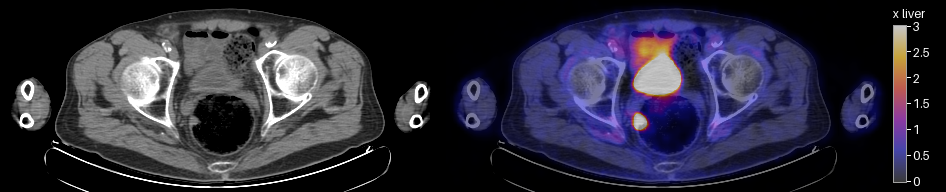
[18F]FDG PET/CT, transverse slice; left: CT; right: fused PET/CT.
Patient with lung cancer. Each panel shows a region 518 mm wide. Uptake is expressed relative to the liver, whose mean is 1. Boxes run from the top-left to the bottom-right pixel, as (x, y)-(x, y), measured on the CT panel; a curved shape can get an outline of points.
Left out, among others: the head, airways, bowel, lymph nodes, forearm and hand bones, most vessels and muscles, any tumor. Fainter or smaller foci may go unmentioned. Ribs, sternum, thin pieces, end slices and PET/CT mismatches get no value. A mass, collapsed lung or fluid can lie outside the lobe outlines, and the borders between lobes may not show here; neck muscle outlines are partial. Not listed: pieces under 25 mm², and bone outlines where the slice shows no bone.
The slice passes through the pelvis.
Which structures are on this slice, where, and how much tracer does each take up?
On this slice:
Urinary bladder: (190, 59)-(237, 90); peak above 3 times the liver's mean, the top of the scale
Left external iliac or femoral artery: (266, 35)-(277, 46)
Right external iliac or femoral artery: (162, 41)-(170, 51)
Left external iliac or femoral vein: (258, 43)-(268, 55)
Right external iliac or femoral vein: (169, 48)-(177, 58)
Left gluteus maximus: outline (350, 111) (355, 111) (358, 117) (357, 127) (352, 133) (310, 144) (260, 166) (243, 166) (244, 160) (252, 152) (291, 131); mean uptake 0.3 times the liver's
Right gluteus maximus: outline (86, 113) (112, 119) (163, 144) (185, 151) (199, 161) (201, 169) (193, 171) (171, 165) (134, 149) (96, 139) (82, 126); mean uptake 0.3 times the liver's
Left gluteus medius: (327, 64)-(355, 113); mean uptake 0.3 times the liver's
Right gluteus medius: (74, 57)-(104, 113); mean uptake 0.4 times the liver's
Left gluteus minimus: (315, 57)-(339, 105); mean uptake 0.3 times the liver's
Right gluteus minimus: outline (106, 59) (109, 59) (110, 79) (126, 102) (127, 108) (117, 106) (104, 94) (100, 76); mean uptake 0.4 times the liver's
Left iliopsoas: (279, 30)-(315, 52); mean uptake 0.4 times the liver's
Right iliopsoas: (122, 33)-(161, 56); mean uptake 0.5 times the liver's
Left hip bone around the acetabulum: (256, 50)-(310, 130); mean uptake 0.3 times the liver's
Right hip bone around the acetabulum: (130, 57)-(178, 126); mean uptake 0.5 times the liver's
Coccyx or lowest sacrum: (214, 162)-(230, 172)
Left femur: (276, 54)-(316, 98); mean uptake 0.1 times the liver's
Right femur: (122, 61)-(159, 101); mean uptake 0.2 times the liver's
On PET there is increased uptake at (187, 41)-(234, 95), in or next to the urinary bladder (peak above 3 times the liver's mean, the top of the scale).
Further areas of uptake in the abdomen or pelvis: (187, 113)-(201, 129); peak above 3 times the liver's mean, the top of the scale.